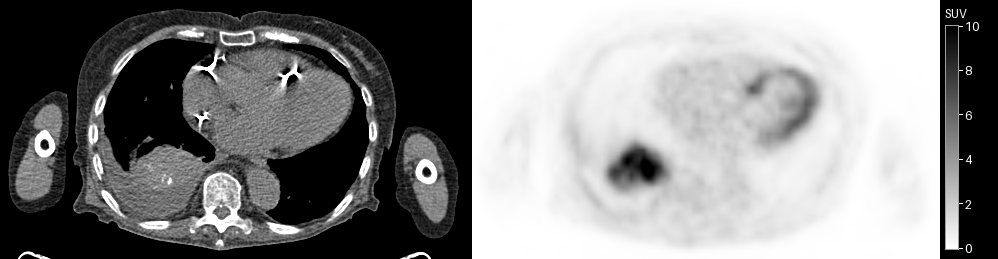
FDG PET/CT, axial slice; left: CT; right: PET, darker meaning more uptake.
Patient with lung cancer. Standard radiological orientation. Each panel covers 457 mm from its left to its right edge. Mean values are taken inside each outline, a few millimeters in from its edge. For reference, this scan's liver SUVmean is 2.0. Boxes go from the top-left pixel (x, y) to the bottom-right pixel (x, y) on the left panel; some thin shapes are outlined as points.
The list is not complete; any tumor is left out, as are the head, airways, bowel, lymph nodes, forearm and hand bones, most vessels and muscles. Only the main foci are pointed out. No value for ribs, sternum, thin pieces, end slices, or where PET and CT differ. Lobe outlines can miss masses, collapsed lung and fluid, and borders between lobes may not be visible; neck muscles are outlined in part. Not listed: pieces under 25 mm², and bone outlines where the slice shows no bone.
The slice passes through the chest.
Anatomy and uptake:
- Left lower lobe: (268, 142) to (363, 224); SUVmean 0.7, well below the liver
- Right lower lobe: (107, 112) to (213, 170); SUVmean 1.0, below the liver
- Right middle lobe: (104, 40) to (212, 135); SUVmean 0.5, well below the liver
- Left upper lobe: outline (288, 45) (323, 49) (344, 66) (363, 98) (367, 128) (364, 151) (330, 141) (344, 127) (355, 107) (356, 94) (350, 82) (321, 57); SUVmean 0.5, well below the liver
- Myocardium: outline (307, 69) (320, 69) (340, 77) (349, 88) (350, 104) (341, 124) (326, 139) (304, 150) (287, 151) (279, 147) (279, 143) (301, 140) (323, 128) (341, 101) (338, 88) (321, 77) (310, 77) (286, 90) (274, 90) (268, 85) (273, 78); SUVmean 3.8, above the liver
- Left atrium: (216, 111) to (278, 150); SUVmean 1.9, similar to the liver
- Right atrium: (182, 66) to (227, 121); SUVmean 2.0, similar to the liver
- Left ventricle: (253, 78) to (340, 142); SUVmean 3.0, above the liver
- Right ventricle: (247, 49) to (304, 79); SUVmean 1.8, similar to the liver
- Aorta: (247, 169) to (280, 210) and (224, 66) to (249, 90); SUVmean 1.8, similar to the liver
- Left deep back muscles: (225, 229) to (269, 242); SUVmean 1.1
- Right deep back muscles: (173, 225) to (215, 242); SUVmean 1.1
- Left humerus: (416, 159) to (436, 183); SUVmean 0.5
- Right humerus: (35, 130) to (54, 156); SUVmean 0.5
- Sternum: (219, 30) to (256, 44)
- Vertebra: (188, 172) to (252, 233); SUVmean 1.9
- Right ribs: (113, 52) to (132, 73) and (96, 97) to (104, 116) and (90, 126) to (96, 144) and (94, 155) to (103, 179) and (102, 191) to (124, 216) and (142, 222) to (169, 228)
- Left ribs: (331, 51) to (349, 67) and (362, 88) to (370, 105) and (368, 123) to (375, 141) and (359, 157) to (369, 177) and (327, 195) to (350, 221) and (266, 222) to (298, 233)
An area of increased uptake lies in the chest, right of the midline, next to the right lower lobe, covering (132, 140) to (199, 192); peak above SUV 10, the top of the scale.